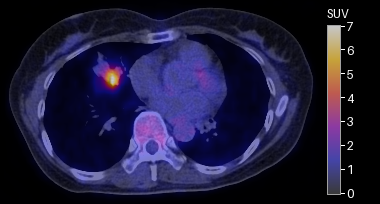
PET/CT with FDG, axial view; fused image.
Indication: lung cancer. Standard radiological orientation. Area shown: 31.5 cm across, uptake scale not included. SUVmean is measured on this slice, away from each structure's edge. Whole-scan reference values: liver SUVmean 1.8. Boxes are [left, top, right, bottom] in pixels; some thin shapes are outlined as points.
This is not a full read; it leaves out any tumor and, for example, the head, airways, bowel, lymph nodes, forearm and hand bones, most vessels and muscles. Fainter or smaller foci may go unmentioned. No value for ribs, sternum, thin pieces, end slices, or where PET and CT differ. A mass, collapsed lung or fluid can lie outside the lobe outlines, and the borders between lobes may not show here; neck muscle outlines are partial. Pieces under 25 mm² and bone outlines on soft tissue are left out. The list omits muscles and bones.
The slice passes through the chest.
Lower lobe of the left lung, [181, 107, 265, 166], mean SUV 0.6, well below the liver. Lower lobe of the right lung, [44, 72, 133, 171], mean SUV 0.5, well below the liver. The middle lobe of the right lung is at outline 119,42 142,44 152,49 132,63 121,55 95,55 88,68 89,80 74,72 59,71 90,48 and [119, 85, 130, 94], mean SUV 0.4, well below the liver. Upper lobe of the left lung [192, 35, 269, 112]: mean SUV 0.4, well below the liver. The upper lobe of the right lung is at [143, 44, 153, 47]. The heart muscle is at [193, 68, 223, 103], mean SUV 1.8, similar to the liver. Left atrium, [150, 90, 206, 118], mean SUV 1.3, below the liver. The right atrium is at [129, 55, 160, 95], mean SUV 1.1, below the liver. The left ventricle is at [187, 75, 208, 97]. Right ventricle [173, 42, 211, 67]: mean SUV 1.2, below the liver. Aorta, [163, 62, 186, 89] and [173, 121, 194, 141], mean SUV 1.4, below the liver.
Focal uptake in the right lung field, at [101, 66, 121, 89]: peak above the display maximum of SUV 7.